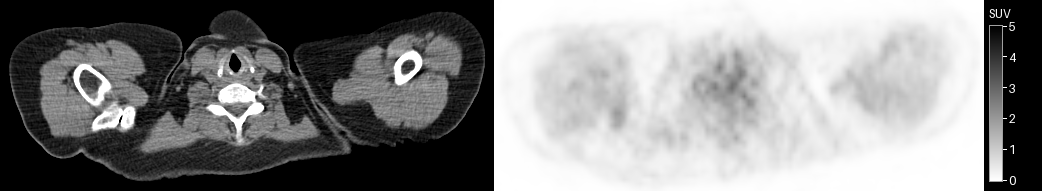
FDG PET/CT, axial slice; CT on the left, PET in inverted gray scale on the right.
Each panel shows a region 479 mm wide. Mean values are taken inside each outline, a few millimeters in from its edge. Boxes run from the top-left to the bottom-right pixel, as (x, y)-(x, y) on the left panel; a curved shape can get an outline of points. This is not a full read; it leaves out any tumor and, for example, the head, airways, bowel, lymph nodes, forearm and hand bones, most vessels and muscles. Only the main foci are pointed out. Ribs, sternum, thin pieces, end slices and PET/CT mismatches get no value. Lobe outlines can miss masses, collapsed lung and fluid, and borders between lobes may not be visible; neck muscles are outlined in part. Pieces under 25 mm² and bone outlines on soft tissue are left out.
The slice passes through the lower neck.
[{"structure": "left deep back muscles (part)", "location": "(246, 115)-(269, 137)", "uptake": "SUVmean about 1.1"}, {"structure": "right deep back muscles (part)", "location": "(199, 116)-(229, 137)", "uptake": "SUVmean about 1.0"}, {"structure": "right clavicle", "location": "(121, 107)-(135, 127)"}, {"structure": "left humerus", "location": "(394, 51)-(422, 84)", "uptake": "SUVmean about 0.8"}, {"structure": "right humerus", "location": "(74, 64)-(111, 106)", "uptake": "SUVmean about 1.1"}, {"structure": "right scapula", "location": "(93, 102)-(121, 130)", "uptake": "SUVmean about 0.8"}, {"structure": "cervical vertebrae (parts of two levels)", "location": "(219, 84)-(265, 101) and outline (259, 104) (263, 105) (263, 109) (246, 116) (240, 125) (240, 135) (236, 135) (238, 132) (236, 131) (235, 122) (228, 115) (213, 112) (226, 112) (235, 118) (240, 118) (250, 107) and (207, 104)-(225, 111)", "uptake": "SUVmean about 2.1"}]